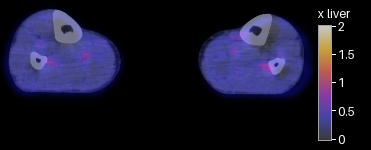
PET/CT with FDG, axial slice; PET fused with CT.
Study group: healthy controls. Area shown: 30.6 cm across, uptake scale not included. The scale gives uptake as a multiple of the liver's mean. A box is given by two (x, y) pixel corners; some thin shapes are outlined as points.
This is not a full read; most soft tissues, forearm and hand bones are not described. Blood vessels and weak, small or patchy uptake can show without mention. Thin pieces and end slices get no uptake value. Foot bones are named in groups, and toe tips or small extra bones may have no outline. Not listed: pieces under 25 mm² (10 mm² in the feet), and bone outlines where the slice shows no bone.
The slice passes through the lower legs.
| Structure | Location | Uptake |
|---|---|---|
| left fibula | (269, 58)-(284, 74) | - |
| right fibula | (30, 52)-(46, 69) | - |
| left tibia | (240, 14)-(271, 45) | about 0.2 x liver |
| right tibia | (53, 10)-(81, 43) | about 0.1 x liver |